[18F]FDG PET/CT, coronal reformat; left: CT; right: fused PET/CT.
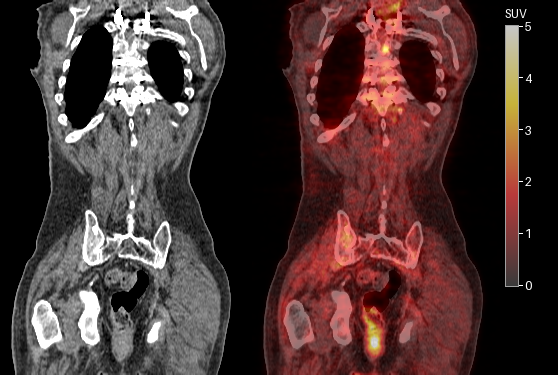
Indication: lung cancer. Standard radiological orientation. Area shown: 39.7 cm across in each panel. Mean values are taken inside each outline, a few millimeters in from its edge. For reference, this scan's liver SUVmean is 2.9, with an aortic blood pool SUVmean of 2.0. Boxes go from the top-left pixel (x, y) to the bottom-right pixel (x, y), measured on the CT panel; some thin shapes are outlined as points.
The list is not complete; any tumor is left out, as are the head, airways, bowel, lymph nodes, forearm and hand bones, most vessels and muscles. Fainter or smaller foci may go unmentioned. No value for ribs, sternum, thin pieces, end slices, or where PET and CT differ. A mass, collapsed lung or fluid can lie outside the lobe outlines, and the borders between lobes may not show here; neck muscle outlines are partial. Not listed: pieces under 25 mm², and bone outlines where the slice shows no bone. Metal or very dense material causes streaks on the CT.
The plane lies in the back part of the trunk.
[{"structure": "left lower lobe", "location": "(148, 43) to (182, 100)", "uptake": "SUVmean 0.5, well below the liver"}, {"structure": "right lower lobe", "location": "(65, 28) to (111, 125)", "uptake": "SUVmean 0.5, well below the liver"}, {"structure": "left deep back muscles", "location": "(134, 105) to (177, 235)", "uptake": "SUVmean 1.1"}, {"structure": "right deep back muscles", "location": "(86, 109) to (128, 231)", "uptake": "SUVmean 1.0"}, {"structure": "left gluteus maximus", "location": "(162, 231) to (215, 374)", "uptake": "SUVmean 0.9"}, {"structure": "right gluteus maximus", "location": "outline (59, 240) (62, 243) (56, 260) (46, 268) (37, 280) (34, 280) (38, 264) (49, 249)", "uptake": "SUVmean 0.9"}, {"structure": "right gluteus medius", "location": "outline (79, 219) (84, 221) (80, 263) (75, 266) (72, 275) (63, 276) (44, 299) (36, 301) (34, 294) (40, 277) (59, 265) (66, 252) (67, 240)", "uptake": "SUVmean 1.4"}, {"structure": "left ilium", "location": "(153, 221) to (169, 267)", "uptake": "SUVmean 1.4"}, {"structure": "left ischium", "location": "(148, 321) to (159, 342)"}, {"structure": "right hip bone", "location": "(78, 291) to (99, 344)", "uptake": "SUVmean 1.2"}, {"structure": "right ilium", "location": "(83, 210) to (103, 263)", "uptake": "SUVmean 1.9"}, {"structure": "sacrum", "location": "(100, 227) to (156, 267)", "uptake": "SUVmean 1.4"}, {"structure": "right femur", "location": "(32, 300) to (61, 350)", "uptake": "SUVmean 0.6"}, {"structure": "left scapula", "location": "outline (191, 6) (196, 7) (196, 12) (190, 19) (190, 27) (201, 43) (205, 66) (202, 66) (199, 43) (192, 35) (188, 22) (178, 18) (167, 8) (170, 7) (173, 11) (183, 11)", "uptake": "SUVmean 0.9"}, {"structure": "right scapula", "location": "outline (71, 7) (79, 7) (80, 9) (87, 8) (85, 14) (75, 21) (72, 33) (67, 42) (68, 32) (74, 20)"}, {"structure": "vertebrae (parts of 10 levels)", "location": "(122, 19) to (128, 27) and (133, 19) to (139, 29) and (113, 28) to (141, 55) and (122, 52) to (138, 59) and (115, 58) to (138, 74) and (133, 73) to (138, 83) and (119, 75) to (123, 83) and (116, 86) to (142, 115) and (147, 109) to (149, 113) and (129, 120) to (133, 130) and (131, 135) to (135, 145) and (130, 202) to (133, 207) and (126, 216) to (133, 222)", "uptake": "SUVmean 1.9"}, {"structure": "right ribs", "location": "(105, 22) to (115, 31) and (71, 36) to (80, 50) and (113, 37) to (116, 48) and (63, 60) to (69, 70) and (59, 77) to (64, 87) and (104, 90) to (111, 100) and (55, 94) to (61, 104) and (59, 114) to (66, 125) and outline (97, 114) (102, 114) (102, 117) (96, 125) (88, 130) (83, 130) (77, 140) (66, 140) (66, 137) (73, 131) (84, 129)"}, {"structure": "left ribs", "location": "outline (151, 28) (153, 30) (156, 28) (168, 30) (173, 34) (177, 34) (182, 37) (183, 46) (180, 42) (169, 36) (153, 35) (150, 33) and (138, 41) to (147, 48) and (179, 51) to (188, 63) and (184, 69) to (191, 80) and (148, 75) to (150, 80) and (184, 88) to (192, 98) and (147, 88) to (160, 100) and (175, 103) to (187, 115)"}]
There is also increased uptake at (119, 337) to (125, 346) (peak above SUV 5, the top of the scale), outside the named organs.